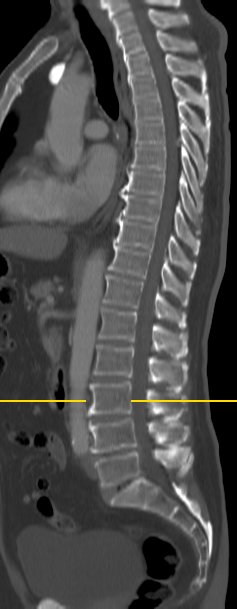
The yellow line on this side view shows where the following axial slice lies.
The line crosses the L3 vertebral body.
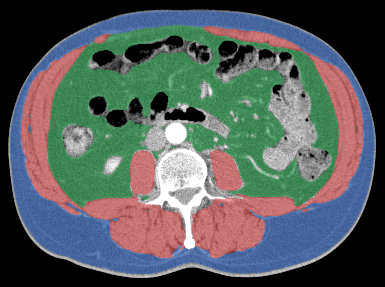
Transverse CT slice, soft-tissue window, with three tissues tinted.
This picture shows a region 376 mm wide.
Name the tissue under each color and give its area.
Red: skeletal muscle, 175 cm²
Blue: subcutaneous fat, 189 cm²
Green: visceral fat, 238 cm²